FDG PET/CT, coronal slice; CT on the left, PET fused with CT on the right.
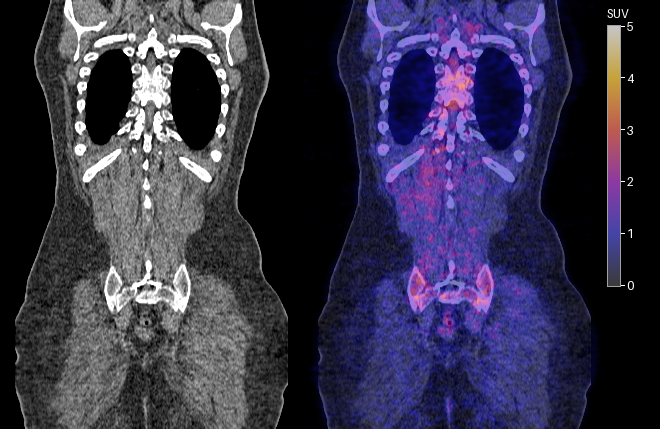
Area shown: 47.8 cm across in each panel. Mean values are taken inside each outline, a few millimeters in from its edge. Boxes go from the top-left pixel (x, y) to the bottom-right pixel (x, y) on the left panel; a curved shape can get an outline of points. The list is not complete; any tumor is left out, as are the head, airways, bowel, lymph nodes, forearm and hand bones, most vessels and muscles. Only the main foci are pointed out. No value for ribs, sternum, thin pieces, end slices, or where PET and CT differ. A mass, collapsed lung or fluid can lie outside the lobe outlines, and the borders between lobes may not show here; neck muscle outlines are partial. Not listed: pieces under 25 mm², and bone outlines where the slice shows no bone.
The plane lies in the back part of the trunk.
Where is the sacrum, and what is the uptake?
At (116, 274) to (177, 310); SUVmean 1.8.
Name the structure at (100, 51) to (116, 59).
Right upper lobe.
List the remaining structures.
Left gluteus maximus: (165, 275) to (242, 428); SUVmean 0.8
Vertebrae (parts of 13 levels): (150, 15) to (152, 21) and (148, 30) to (155, 38) and (128, 34) to (134, 42) and (168, 36) to (174, 42) and (139, 39) to (162, 50) and (136, 49) to (146, 57) and (154, 49) to (167, 57) and (140, 66) to (162, 81) and (140, 81) to (163, 96) and (140, 96) to (150, 106) and (153, 97) to (161, 106) and (135, 109) to (143, 130) and (153, 112) to (163, 132) and (128, 129) to (139, 138) and (157, 133) to (167, 141) and (143, 135) to (150, 151) and (132, 148) to (135, 151) and (142, 159) to (147, 169) and (143, 178) to (149, 188) and (144, 197) to (149, 205) and (145, 260) to (150, 271); SUVmean 1.8
Right deep back muscles: (92, 141) to (143, 284) and (124, 11) to (149, 42); SUVmean 1.4
Left ribs: (177, 36) to (209, 48) and (168, 49) to (178, 57) and (206, 54) to (219, 63) and (162, 64) to (171, 72) and (215, 69) to (224, 80) and (163, 77) to (169, 89) and (220, 84) to (227, 96) and (163, 94) to (169, 106) and (220, 105) to (226, 117) and (162, 111) to (171, 119) and (215, 126) to (223, 136) and (166, 129) to (181, 140) and (210, 150) to (219, 160) and outline (180, 157) (186, 157) (189, 161) (199, 165) (201, 169) (207, 172) (209, 179) (201, 179) (194, 171) (187, 168) (181, 162)
Right scapula: outline (66, 0) (70, 0) (73, 18) (81, 26) (82, 24) (96, 26) (99, 22) (104, 22) (98, 31) (90, 29) (81, 34) (78, 39) (78, 55) (76, 59) (74, 59) (74, 54) (77, 50) (77, 34) (73, 24) (65, 16); SUVmean 1.3
Left deep back muscles: (150, 142) to (200, 282) and (156, 11) to (178, 42); SUVmean 1.1
Left scapula: outline (237, 4) (239, 4) (241, 16) (233, 26) (227, 43) (228, 53) (231, 58) (230, 65) (226, 51) (225, 34) (221, 29) (204, 29) (202, 24) (203, 22) (208, 22) (209, 24) (230, 22); SUVmean 1.3
Left lower lobe: (171, 51) to (219, 145); SUVmean 0.6
Right gluteus maximus: (58, 274) to (125, 426); SUVmean 0.7
Left ilium: (173, 264) to (189, 312); SUVmean 2.0
Right lower lobe: (86, 52) to (130, 141); SUVmean 0.6
Right ribs: (95, 34) to (126, 46) and (123, 47) to (133, 55) and (84, 52) to (97, 61) and (132, 64) to (139, 72) and (81, 67) to (89, 76) and (133, 79) to (139, 91) and (77, 82) to (86, 93) and (132, 90) to (139, 102) and (77, 99) to (84, 111) and (126, 105) to (136, 115) and (76, 122) to (85, 132) and (117, 124) to (130, 134) and (76, 144) to (85, 154) and outline (115, 150) (119, 150) (118, 153) (105, 166) (97, 169) (90, 179) (84, 179) (86, 170)
Right ilium: (104, 266) to (121, 306); SUVmean 2.1